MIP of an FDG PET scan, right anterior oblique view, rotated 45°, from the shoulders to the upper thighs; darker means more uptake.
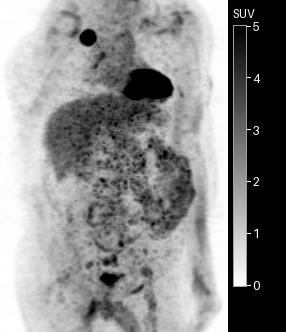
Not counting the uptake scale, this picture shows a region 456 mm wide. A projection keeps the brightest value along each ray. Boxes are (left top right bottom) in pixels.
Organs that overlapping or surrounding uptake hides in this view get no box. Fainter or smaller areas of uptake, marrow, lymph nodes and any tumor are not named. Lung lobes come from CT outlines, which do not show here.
Visible uptake, head to foot:
Heart: (100 62 174 104); peak over SUV 5, where the scale ends
Liver: (43 91 166 189); projected value about SUV 3.4
Left kidney: (114 130 151 180); peak over SUV 5, where the scale ends
Right kidney: (72 140 103 188); peak SUV 4.3 in this picture
Urinary bladder: (97 263 132 288); peak over SUV 5, where the scale ends
A focus of increased uptake lies in the right lung field, in or next to the right upper lobe, at (78 28 97 47); peak over SUV 5, where the scale ends. Focal uptake in the chest, right of the midline, at (99 52 106 59): peak SUV 4.5 in this picture.
Further areas of uptake project over the abdomen or pelvis at (86 299 97 315), (157 149 169 159), (102 259 110 266), (111 254 117 263) and (118 239 124 246); highest among them: peak over SUV 5, where the scale ends.